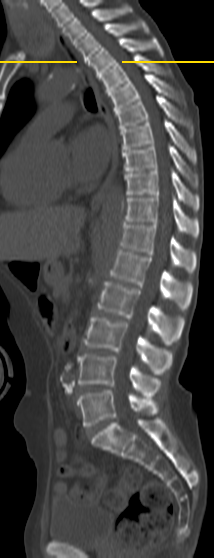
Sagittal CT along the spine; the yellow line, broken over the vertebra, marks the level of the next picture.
The line crosses the T4 vertebral body.
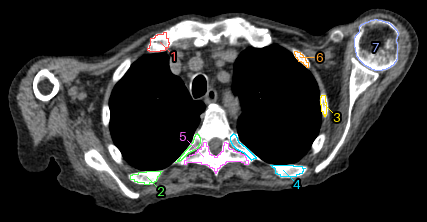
CT, axial slice, soft-tissue window.
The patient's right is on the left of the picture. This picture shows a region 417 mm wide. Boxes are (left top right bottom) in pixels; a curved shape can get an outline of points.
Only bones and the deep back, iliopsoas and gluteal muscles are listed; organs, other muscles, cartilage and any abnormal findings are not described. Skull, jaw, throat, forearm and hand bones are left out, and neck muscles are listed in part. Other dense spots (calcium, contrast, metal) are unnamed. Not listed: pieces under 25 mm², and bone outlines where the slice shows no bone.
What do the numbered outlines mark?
1: right rib 1
2: right rib 5
3: left rib 3
4: left rib 5
5: T5
6: left rib 2
7: left humerus
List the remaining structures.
T4: (198 108 233 137)
Left rib 1: (249 29 271 47)
Left rib 4: (312 135 323 153)
Right rib 2: (113 60 129 81)
Right rib 3: (103 106 109 125)
Right rib 4: (109 145 120 162)
Sternum: (184 20 233 44)
Left clavicle: (228 33 238 42)
Right clavicle: (181 37 188 41)
Right humerus: (33 69 58 100)
Left scapula: outline 353,57 375,71 377,76 355,99 349,114 349,127 341,144 328,162 317,170 316,167 328,158 340,141 348,122
Right scapula: outline 90,148 98,151 117,178 136,196 127,195 110,173 97,170 87,163 85,155
Left paraspinal muscles: (221 163 251 181)
Right paraspinal muscles: (180 165 213 185)